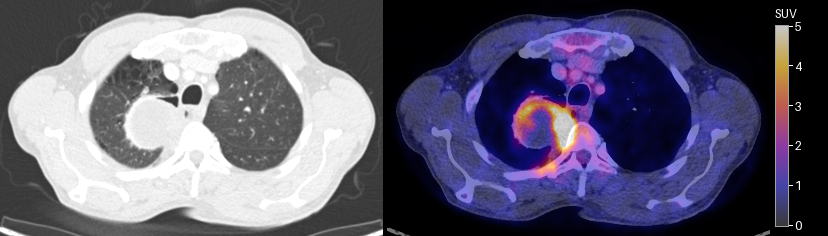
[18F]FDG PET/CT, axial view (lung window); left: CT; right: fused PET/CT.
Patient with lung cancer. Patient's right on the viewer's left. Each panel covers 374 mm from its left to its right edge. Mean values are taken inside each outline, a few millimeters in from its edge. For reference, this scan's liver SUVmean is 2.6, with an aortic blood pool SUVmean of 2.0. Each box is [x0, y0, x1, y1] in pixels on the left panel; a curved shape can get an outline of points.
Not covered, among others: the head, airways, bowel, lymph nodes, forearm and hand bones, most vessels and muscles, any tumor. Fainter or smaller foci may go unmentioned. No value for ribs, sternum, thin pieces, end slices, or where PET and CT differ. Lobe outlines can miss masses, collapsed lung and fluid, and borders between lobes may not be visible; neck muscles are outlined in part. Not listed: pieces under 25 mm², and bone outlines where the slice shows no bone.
Thoracic level.
On this slice:
- Left lower lobe: [220, 142, 288, 170]; SUVmean 0.4, well below the liver
- Left upper lobe: [203, 48, 302, 148]; SUVmean 0.5, well below the liver
- Right upper lobe: [89, 56, 177, 169]; SUVmean 0.5, well below the liver
- Left deep back muscles: [201, 171, 231, 195]; SUVmean 1.0
- Right deep back muscles: [160, 171, 190, 193]; SUVmean 1.1
- Left scapula: outline 328,129 339,129 341,132 328,142 325,160 319,172 300,189 298,196 303,203 296,207 287,201 276,201 261,208 259,205 264,199 278,201 292,195 318,170 323,158 324,133
- Right scapula: outline 46,128 62,131 64,155 83,177 121,188 127,199 97,184 88,187 83,201 73,199 69,194 78,185 78,177 64,161 58,139 47,135; SUVmean 1.0
- Sternum: [161, 28, 222, 50]
- Vertebrae (parts of two levels): [180, 122, 213, 150] and [200, 151, 228, 173] and [164, 154, 193, 176] and [191, 176, 199, 195]
- Right ribs: [132, 42, 152, 58] and [80, 83, 94, 110] and [87, 142, 103, 164] and outline 177,147 182,152 180,157 159,175 133,179 118,176 135,171 152,170 172,157
- Left ribs: [232, 37, 247, 56] and [285, 68, 300, 92] and [300, 126, 310, 148] and [211, 143, 229, 166] and [277, 157, 297, 176]
A focus of increased uptake lies in the chest, right of the midline, next to the spine and the right upper lobe, at [160, 104, 188, 150]; peak above SUV 5, the top of the scale. A focus of increased uptake lies in the chest, right of the midline, next to the right upper lobe, at [132, 104, 150, 119]; peak SUV 4.7 in this picture.